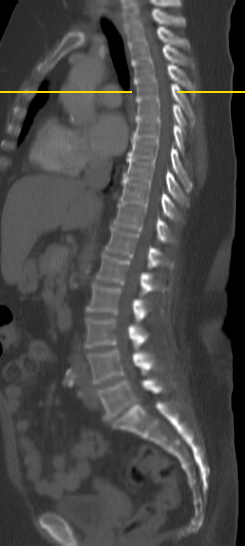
Sagittal CT along the spine; the yellow line, broken over the vertebra, marks the level of the next picture.
The line crosses the T5 vertebral body.
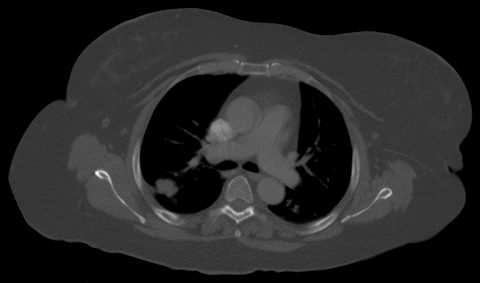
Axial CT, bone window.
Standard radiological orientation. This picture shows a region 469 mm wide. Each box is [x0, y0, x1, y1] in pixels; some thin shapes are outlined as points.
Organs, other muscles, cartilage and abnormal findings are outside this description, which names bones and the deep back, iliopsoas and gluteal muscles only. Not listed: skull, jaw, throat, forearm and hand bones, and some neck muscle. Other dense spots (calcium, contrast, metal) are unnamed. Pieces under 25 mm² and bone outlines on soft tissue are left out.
On this slice:
T5: [226, 176, 252, 202] and [212, 205, 263, 222]
Left rib 3: [319, 85, 331, 98]
Left rib 4: [350, 148, 359, 190]
Left rib 5: [301, 213, 337, 233]
Right rib 3: [169, 76, 183, 87]
Right rib 4: [133, 143, 141, 190]
Right rib 5: [155, 208, 185, 224]
Sternum: [240, 62, 269, 74]
Left scapula: [342, 187, 391, 220]
Right scapula: [95, 169, 144, 222]
Left paraspinal muscles: [243, 219, 272, 238]
Right paraspinal muscles: [203, 217, 232, 235]